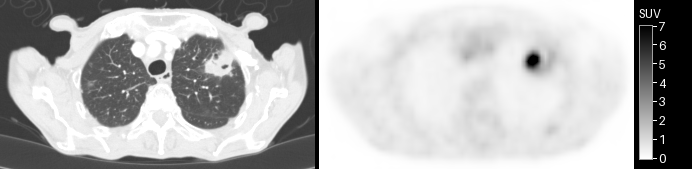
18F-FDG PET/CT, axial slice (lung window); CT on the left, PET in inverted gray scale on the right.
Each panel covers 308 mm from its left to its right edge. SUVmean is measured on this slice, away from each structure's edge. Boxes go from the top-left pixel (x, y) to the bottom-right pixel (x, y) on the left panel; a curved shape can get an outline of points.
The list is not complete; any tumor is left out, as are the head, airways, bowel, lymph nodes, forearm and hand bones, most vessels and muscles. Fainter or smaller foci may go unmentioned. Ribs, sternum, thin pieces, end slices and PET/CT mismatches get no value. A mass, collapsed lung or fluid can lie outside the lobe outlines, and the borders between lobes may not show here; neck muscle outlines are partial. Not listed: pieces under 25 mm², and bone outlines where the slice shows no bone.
Thoracic level.
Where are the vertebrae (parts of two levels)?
At (145, 84) to (175, 109) and (128, 113) to (158, 137) and (161, 115) to (192, 138) and (156, 130) to (164, 154).
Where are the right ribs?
At (101, 18) to (124, 37) and (73, 70) to (80, 88) and (76, 103) to (84, 117) and (132, 107) to (146, 128) and (95, 127) to (109, 135).
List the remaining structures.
Left upper lobe: (172, 35) to (244, 118); SUVmean 0.4
Sternum: (131, 13) to (192, 34)
Right deep back muscles: (132, 132) to (157, 149); SUVmean 0.8
Left deep back muscles: (165, 132) to (186, 148); SUVmean 0.9
Left ribs: (192, 16) to (217, 35) and (242, 66) to (249, 82) and (247, 93) to (251, 106) and outline (176, 107) (180, 116) (188, 124) (201, 132) (207, 132) (211, 135) (191, 139) (189, 132) (174, 116) and (235, 113) to (244, 128)
Left lower lobe: (182, 115) to (227, 129)
Right scapula: outline (35, 86) (49, 89) (58, 114) (74, 130) (86, 136) (92, 133) (104, 136) (107, 150) (97, 138) (84, 139) (75, 135) (78, 142) (73, 143) (73, 148) (60, 146) (67, 141) (67, 129) (45, 100) (32, 95)
Right upper lobe: (81, 33) to (155, 126); SUVmean 0.4
Left scapula: outline (272, 88) (284, 88) (287, 94) (276, 97) (270, 103) (267, 117) (254, 129) (253, 140) (261, 143) (260, 146) (249, 148) (242, 139) (224, 145) (214, 154) (224, 139) (230, 141) (230, 135) (242, 136) (262, 117)
There is a focus of increased uptake in the left lung field, in or next to the left upper lobe (peak above SUV 7, the top of the scale), at (205, 50) to (222, 71).